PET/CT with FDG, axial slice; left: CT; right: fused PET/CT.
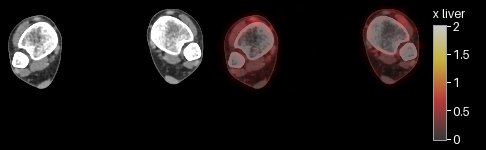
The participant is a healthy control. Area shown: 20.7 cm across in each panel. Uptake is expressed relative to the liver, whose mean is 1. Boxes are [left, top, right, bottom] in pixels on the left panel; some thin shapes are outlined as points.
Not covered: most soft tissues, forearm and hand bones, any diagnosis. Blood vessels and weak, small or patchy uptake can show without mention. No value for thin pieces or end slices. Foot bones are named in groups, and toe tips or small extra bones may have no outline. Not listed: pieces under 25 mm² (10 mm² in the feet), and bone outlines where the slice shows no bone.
Lower legs.
[{"structure": "left fibula", "location": "[183, 42, 200, 60]", "uptake": "about 0.1 x liver"}, {"structure": "right fibula", "location": "[12, 51, 28, 68]", "uptake": "about 0.1 x liver"}, {"structure": "left tibia", "location": "[151, 16, 193, 55]", "uptake": "about 0.1 x liver"}, {"structure": "right tibia", "location": "[18, 22, 57, 60]", "uptake": "about 0.1 x liver"}]